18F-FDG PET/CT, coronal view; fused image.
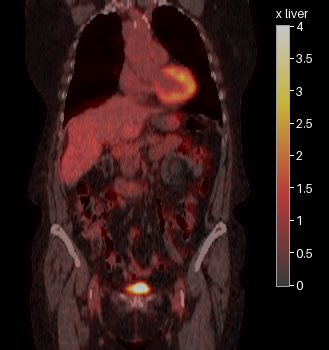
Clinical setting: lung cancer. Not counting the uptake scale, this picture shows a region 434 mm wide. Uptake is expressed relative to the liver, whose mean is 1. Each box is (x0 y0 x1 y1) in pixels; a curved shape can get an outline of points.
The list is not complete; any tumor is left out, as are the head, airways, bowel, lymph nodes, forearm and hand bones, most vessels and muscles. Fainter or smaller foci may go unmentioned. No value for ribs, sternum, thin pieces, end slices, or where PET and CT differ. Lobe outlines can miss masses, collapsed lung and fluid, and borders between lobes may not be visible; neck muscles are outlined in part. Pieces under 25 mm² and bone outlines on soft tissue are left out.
The plane lies in the middle of the trunk.
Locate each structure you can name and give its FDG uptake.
Urinary bladder (126 284 148 293): peak above 4 times the liver's mean, the top of the scale. The liver is at (62 97 162 186), mean uptake on this slice 1.0 times the whole liver's mean. The left lower lobe is at (186 75 222 124), mean uptake 0.2 times the liver's. Right lower lobe, (64 84 116 124), mean uptake 0.2 times the liver's. Right middle lobe, (68 59 123 93), mean uptake 0.2 times the liver's. The left upper lobe is at (152 6 208 80), mean uptake 0.2 times the liver's. The right upper lobe is at (75 12 124 61), mean uptake 0.1 times the liver's. Pancreas outline 147,134 156,134 157,137 162,137 162,140 159,140 158,143 143,143 142,146 138,147 133,159 132,168 134,169 134,174 132,177 126,177 121,168 122,147 137,144 141,137 146,137: mean uptake 0.8 times the liver's. Stomach (152 116 178 130): mean uptake 0.7 times the liver's. The myocardium is at outline 163,66 183,66 184,69 188,69 191,72 196,84 195,93 191,99 188,99 187,102 181,102 180,105 164,105 163,102 157,99 153,93 152,84 153,87 156,87 160,96 165,97 166,100 181,100 182,97 187,96 191,86 189,78 183,71 168,71 165,74 164,71 161,71, peak uptake 2.3 times the liver's mean. Right atrium, (118 66 149 99), mean uptake 0.8 times the liver's. Left ventricle, (152 69 190 99), mean uptake 1.3 times the liver's. The aorta is at (125 19 154 77), mean uptake 0.8 times the liver's. Left external iliac or femoral artery: (179 278 184 305). The right external iliac or femoral artery is at (87 275 96 305). Left femoral vein: (172 284 180 305). The right femoral vein is at (93 284 99 302). The inferior vena cava is at (125 97 132 99). Portal and splenic vein at (108 137 121 143). Pulmonary artery, (147 44 167 61), mean uptake 0.8 times the liver's. Left gluteus medius, (215 237 227 274), mean uptake 0.3 times the liver's. Left gluteus minimus, (205 244 218 274), mean uptake 0.2 times the liver's. The right gluteus minimus is at outline 56,237 59,237 59,240 65,247 66,255 69,259 69,265 65,265 64,256 61,255. The left iliopsoas is at (187 237 206 296), mean uptake 0.2 times the liver's. The right iliopsoas is at (75 250 89 293), mean uptake 0.4 times the liver's. Left ilium at outline 219,222 225,225 225,230 222,233 218,233 214,240 211,241 196,271 195,266 198,256 201,255 204,244. Left pubic bone near the pubic tubercle at (138 297 150 305). Right ilium outline 53,225 59,225 68,237 79,265 75,265 74,256 70,255 62,237 57,236 56,233 52,233 51,228: mean uptake 0.4 times the liver's. The right pubic bone is at (119 294 135 305). Left clavicle: (153 0 157 2). Right clavicle at (111 0 128 8). The right ribs are at (103 6 111 15) and (81 25 83 30) and (74 41 77 49) and (71 59 74 68) and (67 75 71 83) and (62 94 66 99) and (61 112 63 121). Left ribs: (159 0 167 5) and (178 9 184 15) and (193 19 197 24) and (200 34 204 40) and (208 53 211 61) and (211 72 215 80) and (218 91 222 99) and (223 116 225 121) and (223 137 226 143).